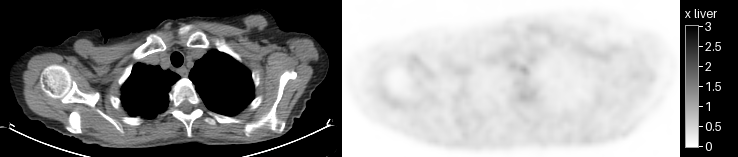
FDG PET/CT, axial view; left: CT; right: PET, darker meaning more uptake.
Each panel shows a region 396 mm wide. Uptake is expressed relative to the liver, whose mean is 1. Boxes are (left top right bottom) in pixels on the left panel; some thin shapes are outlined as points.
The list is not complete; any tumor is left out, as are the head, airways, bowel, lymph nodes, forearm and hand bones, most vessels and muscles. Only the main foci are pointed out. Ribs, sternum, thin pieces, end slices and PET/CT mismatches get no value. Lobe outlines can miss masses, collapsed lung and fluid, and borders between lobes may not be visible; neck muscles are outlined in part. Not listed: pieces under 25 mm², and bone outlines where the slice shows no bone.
Thoracic level.
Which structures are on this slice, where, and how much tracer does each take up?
Structures:
Left upper lobe: (189 50 253 115); mean uptake 0.2 times the liver's
Right upper lobe: (121 63 178 118); mean uptake 0.3 times the liver's
Left deep back muscles: (193 118 214 133); mean uptake 0.4 times the liver's
Right deep back muscles: (158 118 184 133); mean uptake 0.4 times the liver's
Left clavicle: (187 31 209 47); mean uptake 0.3 times the liver's
Right clavicle: (132 35 165 58); mean uptake 0.3 times the liver's
Right humerus: (41 65 73 99); mean uptake 0.1 times the liver's
Left scapula: outline 288,70 293,70 295,77 286,82 276,106 276,116 284,123 282,128 273,129 266,122 247,131 246,126 249,123 259,121 257,115 261,120 269,113 277,96 280,77
Right scapula: (60 83 97 105) and (68 111 80 132); mean uptake 0.4 times the liver's
Sternum: (182 26 192 33)
Vertebrae (parts of three levels): (176 79 189 87) and (174 84 198 105) and (192 109 201 115) and (173 111 195 136) and (206 119 213 123)
Right ribs: (119 67 130 83) and (112 98 119 107) and (124 118 140 124)
Left ribs: (217 43 239 59) and (252 73 258 85) and (251 97 260 108) and (217 117 237 122)